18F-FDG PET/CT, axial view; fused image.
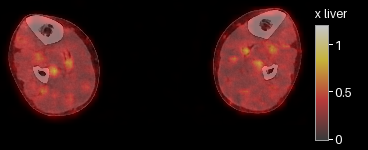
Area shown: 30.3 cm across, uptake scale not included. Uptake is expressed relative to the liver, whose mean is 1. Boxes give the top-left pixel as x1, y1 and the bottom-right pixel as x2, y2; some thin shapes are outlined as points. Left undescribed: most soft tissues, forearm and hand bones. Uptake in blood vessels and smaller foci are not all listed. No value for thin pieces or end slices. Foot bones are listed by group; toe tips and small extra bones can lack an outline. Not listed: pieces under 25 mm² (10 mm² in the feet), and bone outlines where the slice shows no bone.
The slice passes through the lower legs.
Left fibula: x1=262 y1=64 x2=277 y2=80. Right fibula at x1=33 y1=66 x2=49 y2=83. Left tibia x1=248 y1=9 x2=284 y2=38: mean uptake 0.1 times the liver's. The right tibia is at x1=26 y1=15 x2=63 y2=45, mean uptake 0.1 times the liver's.